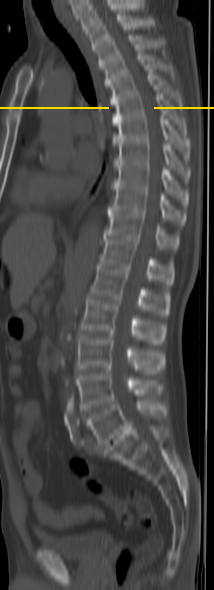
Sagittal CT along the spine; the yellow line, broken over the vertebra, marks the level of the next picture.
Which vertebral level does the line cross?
Level: T6.
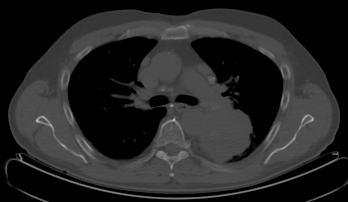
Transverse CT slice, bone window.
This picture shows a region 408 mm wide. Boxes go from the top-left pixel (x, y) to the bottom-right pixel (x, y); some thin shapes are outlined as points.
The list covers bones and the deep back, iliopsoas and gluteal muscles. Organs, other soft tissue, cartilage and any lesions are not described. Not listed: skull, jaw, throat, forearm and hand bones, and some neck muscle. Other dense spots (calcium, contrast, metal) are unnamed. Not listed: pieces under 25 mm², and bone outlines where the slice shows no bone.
T6 vertebra at (158, 119) to (185, 147) and (156, 152) to (188, 167). Left 3rd rib: (259, 48) to (274, 59). Left 4th rib at (281, 64) to (289, 79). Left 5th rib: (281, 92) to (289, 110). Left 6th rib: (263, 124) to (279, 149). Left 7th rib: (186, 144) to (191, 151). Right 2nd rib at (121, 33) to (128, 38). Right 3rd rib at (76, 47) to (90, 59). Right 4th rib: (61, 72) to (68, 88). The right 5th rib is at (64, 106) to (73, 125). The right 6th rib is at (76, 137) to (95, 159). Right 7th rib: (147, 149) to (155, 158). Sternum: (161, 25) to (189, 39). Left scapula at outline (307, 114) (312, 116) (313, 120) (302, 126) (295, 138) (287, 146) (275, 152) (265, 162) (273, 150) (284, 146) (291, 140) (302, 118). The right scapula is at outline (39, 116) (44, 116) (50, 122) (55, 136) (64, 145) (76, 153) (81, 154) (86, 161) (63, 147) (55, 138) (48, 125) (36, 121). The left deep back muscles are at (176, 160) to (204, 178). Right deep back muscles at (141, 160) to (167, 178).